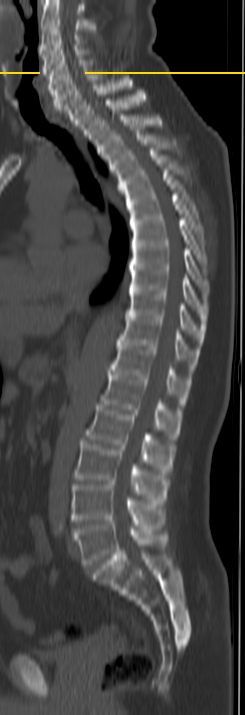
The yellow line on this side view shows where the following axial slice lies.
Level: C5.
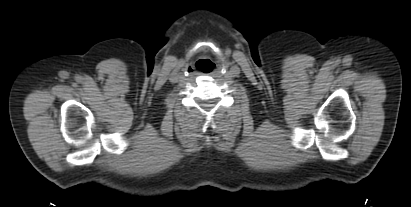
Axial CT, soft-tissue window.
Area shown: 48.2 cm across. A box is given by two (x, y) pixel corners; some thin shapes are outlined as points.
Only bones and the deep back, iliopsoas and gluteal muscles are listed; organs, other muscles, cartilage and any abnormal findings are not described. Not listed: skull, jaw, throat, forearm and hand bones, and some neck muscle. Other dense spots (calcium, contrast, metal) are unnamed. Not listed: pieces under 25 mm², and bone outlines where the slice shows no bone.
The C5 vertebra is at (180, 82)-(232, 98) and (200, 99)-(232, 128) and (182, 98)-(197, 106). Part of C6 at (222, 97)-(231, 100). Left clavicle at (293, 129)-(314, 147). Right clavicle: (101, 133)-(125, 152). Left humerus: (316, 89)-(355, 142). The right humerus is at (61, 99)-(93, 147). Left scapula: (315, 130)-(346, 158). Right scapula at (68, 137)-(100, 164). The left deep back muscles (part) are at (218, 120)-(233, 140). Right deep back muscles (part) at (180, 122)-(194, 140).